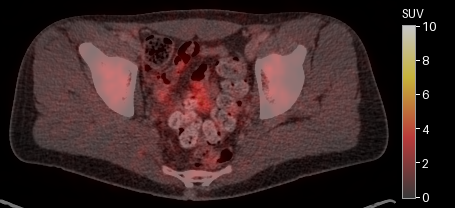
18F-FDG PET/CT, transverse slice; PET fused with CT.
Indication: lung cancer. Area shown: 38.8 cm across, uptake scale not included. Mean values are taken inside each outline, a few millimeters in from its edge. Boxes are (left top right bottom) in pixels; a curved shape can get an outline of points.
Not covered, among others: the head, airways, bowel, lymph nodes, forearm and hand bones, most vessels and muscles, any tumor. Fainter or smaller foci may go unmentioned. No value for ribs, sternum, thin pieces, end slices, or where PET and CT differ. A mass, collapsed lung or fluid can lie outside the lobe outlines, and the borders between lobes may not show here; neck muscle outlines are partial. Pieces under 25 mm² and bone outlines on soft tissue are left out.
Pelvic level.
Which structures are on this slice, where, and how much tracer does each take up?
On this slice:
Left external iliac artery: (257 32 267 40)
Right external iliac artery: (119 32 127 40)
Left external iliac vein: (245 38 258 59)
Right external iliac vein: (128 38 141 52)
Left gluteus maximus: (237 107 356 177); mean SUV 0.7
Right gluteus maximus: (36 112 162 177); mean SUV 0.7
Left gluteus medius: (307 37 353 119); mean SUV 0.7
Right gluteus medius: (34 50 85 120); mean SUV 0.8
Left gluteus minimus: (299 44 326 109); mean SUV 0.8
Right gluteus minimus: outline 60,43 67,44 72,50 79,71 98,93 105,108 86,100 68,85 57,54; mean SUV 0.8
Left iliopsoas muscle: (260 20 315 51); mean SUV 0.8
Right iliopsoas muscle: (71 23 130 57); mean SUV 0.8
Left iliac bone and acetabulum: (256 46 306 119); mean SUV 1.4
Right iliac bone and acetabulum: (79 43 136 116); mean SUV 1.7
Sacrum: (163 166 230 186); mean SUV 1.4